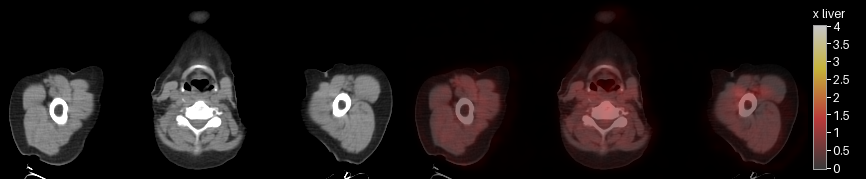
18F-FDG PET/CT, transverse slice; left: CT; right: fused PET/CT.
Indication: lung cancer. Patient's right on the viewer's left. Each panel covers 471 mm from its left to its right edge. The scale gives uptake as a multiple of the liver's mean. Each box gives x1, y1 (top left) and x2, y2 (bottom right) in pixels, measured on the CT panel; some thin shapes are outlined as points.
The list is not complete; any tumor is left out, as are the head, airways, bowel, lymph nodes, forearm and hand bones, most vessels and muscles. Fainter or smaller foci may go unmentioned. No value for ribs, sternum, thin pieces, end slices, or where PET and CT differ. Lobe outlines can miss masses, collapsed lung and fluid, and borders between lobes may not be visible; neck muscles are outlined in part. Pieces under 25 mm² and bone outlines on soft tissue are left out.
The slice passes through the middle of the neck.
[{"structure": "left deep back muscles (part)", "location": "x1=203 y1=131 x2=217 y2=144"}, {"structure": "right deep back muscles (part)", "location": "x1=173 y1=132 x2=189 y2=144"}, {"structure": "left humerus", "location": "x1=333 y1=93 x2=350 y2=116", "uptake": "mean uptake 0.6 times the liver's"}, {"structure": "right humerus", "location": "x1=50 y1=98 x2=67 y2=124", "uptake": "mean uptake 0.4 times the liver's"}, {"structure": "cervical vertebrae (parts of two levels)", "location": "x1=180 y1=102 x2=220 y2=118 and x1=176 y1=116 x2=193 y2=130 and x1=210 y1=118 x2=218 y2=121", "uptake": "mean uptake 0.8 times the liver's"}]